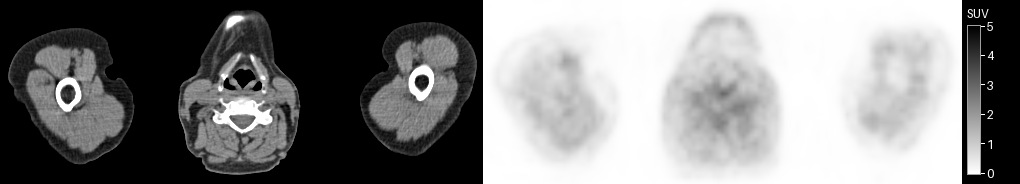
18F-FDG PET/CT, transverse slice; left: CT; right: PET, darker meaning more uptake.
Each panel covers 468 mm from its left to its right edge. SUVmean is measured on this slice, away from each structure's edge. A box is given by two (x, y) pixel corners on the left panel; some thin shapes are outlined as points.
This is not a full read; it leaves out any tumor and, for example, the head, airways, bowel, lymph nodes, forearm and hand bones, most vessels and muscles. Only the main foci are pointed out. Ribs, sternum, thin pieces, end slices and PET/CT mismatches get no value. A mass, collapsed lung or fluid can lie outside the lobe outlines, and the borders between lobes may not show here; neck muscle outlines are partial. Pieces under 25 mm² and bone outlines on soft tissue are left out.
Level of the middle cervical spine.
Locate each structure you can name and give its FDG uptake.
Left humerus (409, 65)-(433, 100): mean SUV 0.7. Right humerus (56, 77)-(80, 111): mean SUV 1.0. Cervical vertebra, (213, 99)-(272, 132), mean SUV 1.9.